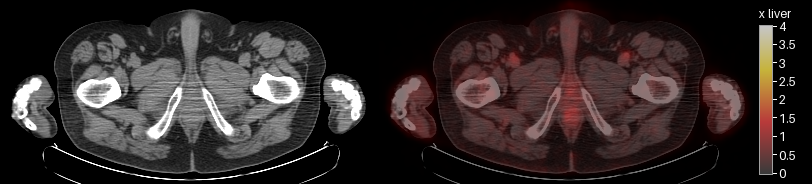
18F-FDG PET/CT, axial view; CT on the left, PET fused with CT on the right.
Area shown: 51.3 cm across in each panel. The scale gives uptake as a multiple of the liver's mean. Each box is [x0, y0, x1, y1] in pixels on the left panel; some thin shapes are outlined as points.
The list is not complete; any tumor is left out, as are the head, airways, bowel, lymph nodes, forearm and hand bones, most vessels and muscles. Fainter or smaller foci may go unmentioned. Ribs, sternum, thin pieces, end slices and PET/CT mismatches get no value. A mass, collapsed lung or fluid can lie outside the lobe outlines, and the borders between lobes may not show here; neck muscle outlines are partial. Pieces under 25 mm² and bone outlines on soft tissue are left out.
Pelvis.
Outlined structures:
- Left gluteus maximus: outline 285,112 290,112 292,119 288,133 283,138 248,155 224,157 220,154 221,148 248,140 267,122; mean uptake 0.2 times the liver's
- Right gluteus maximus: outline 85,113 110,122 131,140 149,145 162,145 167,147 168,151 162,157 148,158 97,142 85,132 83,124; mean uptake 0.3 times the liver's
- Left iliopsoas: [253, 68, 264, 78]
- Right iliopsoas: [114, 68, 125, 81]
- Left inferior pubic (ischiopubic) ramus and ischium: outline 202,89 211,95 219,113 231,127 231,134 225,134 217,125 203,98; mean uptake 0.3 times the liver's
- Right inferior pubic (ischiopubic) ramus and ischium: outline 177,88 181,89 181,95 167,127 157,138 150,137 147,131 163,116; mean uptake 0.3 times the liver's
- Left femur: [253, 73, 299, 104]; mean uptake 0.3 times the liver's
- Right femur: [77, 77, 120, 107]; mean uptake 0.4 times the liver's